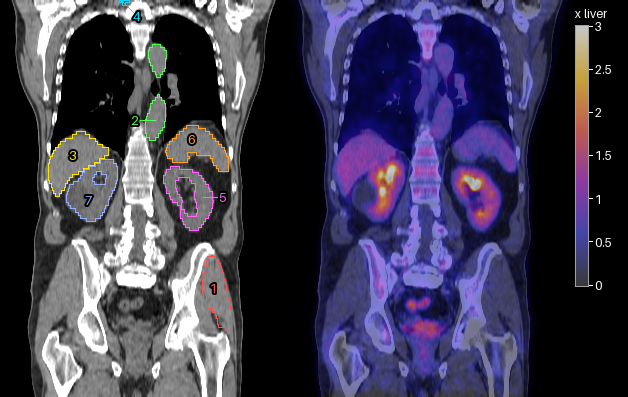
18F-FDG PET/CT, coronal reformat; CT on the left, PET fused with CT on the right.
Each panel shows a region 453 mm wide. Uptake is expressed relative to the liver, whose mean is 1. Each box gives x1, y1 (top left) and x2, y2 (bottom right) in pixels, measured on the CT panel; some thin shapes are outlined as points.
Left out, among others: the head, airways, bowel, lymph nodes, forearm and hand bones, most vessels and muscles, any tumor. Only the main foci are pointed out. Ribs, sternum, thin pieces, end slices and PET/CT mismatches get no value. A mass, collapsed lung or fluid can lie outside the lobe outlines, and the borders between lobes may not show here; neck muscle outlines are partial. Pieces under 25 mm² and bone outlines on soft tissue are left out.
The plane lies in the back part of the trunk.
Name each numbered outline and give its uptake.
1: left gluteus medius, about 0.2 x liver
2: aorta, about 0.8 x liver
3: liver, here 1.1 times the whole liver's mean
4: right paraspinal muscles
5: left kidney, about 1.3 x liver
6: spleen, about 0.8 x liver
7: right kidney, about 1.1 x liver
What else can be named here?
Lower lobe of the left lung: x1=165 y1=81 x2=222 y2=140 and x1=165 y1=94 x2=168 y2=96; about 0.4 x liver
Lower lobe of the right lung: x1=51 y1=69 x2=132 y2=155; about 0.4 x liver
Middle lobe of the right lung: x1=59 y1=94 x2=92 y2=112
Upper lobe of the left lung: x1=152 y1=16 x2=218 y2=102; about 0.3 x liver
Upper lobe of the right lung: x1=62 y1=13 x2=132 y2=99; about 0.3 x liver
Pulmonary artery: x1=172 y1=81 x2=177 y2=96
Left paraspinal muscles: x1=150 y1=0 x2=156 y2=2
Right gluteus maximus: x1=42 y1=309 x2=44 y2=318
Right gluteus medius: x1=43 y1=247 x2=77 y2=337; about 0.3 x liver
Left gluteus minimus: x1=194 y1=288 x2=214 y2=333; about 0.2 x liver
Right gluteus minimus: outline 79,297 81,305 75,324 73,327 70,327 69,330 64,330 65,325 67,324 67,319 75,312 75,309 78,308
Left psoas muscle: x1=155 y1=191 x2=173 y2=246; about 0.3 x liver
Left iliacus muscle: x1=178 y1=259 x2=187 y2=277
Right psoas muscle: x1=106 y1=188 x2=121 y2=227
Left iliac bone and acetabulum: outline 199,244 209,244 214,252 211,252 204,259 194,288 193,305 198,321 193,327 184,327 183,330 179,331 181,349 172,349 171,346 168,349 165,346 166,334 175,308 172,284 176,278 181,281 182,278 187,277 191,268 191,256; about 0.6 x liver
Left ischiopubic ramus and ischium: x1=152 y1=363 x2=159 y2=377
Right iliac bone and acetabulum: x1=72 y1=238 x2=107 y2=352; about 0.7 x liver
Right ischiopubic ramus and ischium: x1=112 y1=363 x2=120 y2=374
Sacrum: x1=117 y1=272 x2=154 y2=287 and x1=100 y1=266 x2=109 y2=290; about 0.6 x liver
Left clavicle: x1=196 y1=0 x2=206 y2=8
Right clavicle: x1=75 y1=0 x2=86 y2=5
Left femur: x1=177 y1=325 x2=229 y2=396; about 0.3 x liver
Right femur: x1=43 y1=331 x2=80 y2=396; about 0.3 x liver
Left humerus: x1=224 y1=0 x2=253 y2=18; about 0.2 x liver
Right humerus: x1=34 y1=0 x2=56 y2=12; about 0.2 x liver
Left scapula: x1=232 y1=63 x2=245 y2=108 and x1=226 y1=13 x2=241 y2=33 and x1=208 y1=0 x2=216 y2=12; about 0.6 x liver
Right scapula: outline 57,0 74,0 75,8 66,18 60,18 50,31 50,37 44,53 44,80 48,94 47,99 44,99 43,63 38,55 40,31 43,27 40,13 47,13 48,9 53,9; about 0.7 x liver
Vertebrae (parts of 13 levels): x1=127 y1=3 x2=149 y2=12 and x1=145 y1=6 x2=161 y2=18 and x1=118 y1=9 x2=132 y2=18 and x1=131 y1=25 x2=148 y2=40 and x1=134 y1=41 x2=146 y2=55 and x1=138 y1=56 x2=142 y2=58 and x1=134 y1=128 x2=141 y2=140 and x1=128 y1=144 x2=148 y2=158 and x1=122 y1=163 x2=153 y2=180 and x1=124 y1=184 x2=151 y2=202 and x1=144 y1=203 x2=152 y2=215 and x1=124 y1=206 x2=130 y2=218 and x1=110 y1=219 x2=132 y2=240 and x1=146 y1=222 x2=160 y2=237 and x1=114 y1=234 x2=130 y2=252 and x1=144 y1=238 x2=160 y2=255 and x1=104 y1=250 x2=126 y2=265 and x1=144 y1=253 x2=163 y2=268 and x1=126 y1=266 x2=148 y2=271; about 0.9 x liver
Right ribs: x1=109 y1=9 x2=118 y2=18 and x1=81 y1=13 x2=96 y2=21 and x1=126 y1=25 x2=129 y2=30 and x1=67 y1=28 x2=72 y2=37 and x1=60 y1=44 x2=64 y2=55 and x1=57 y1=59 x2=61 y2=68 and x1=56 y1=75 x2=61 y2=83 and x1=56 y1=91 x2=60 y2=102 and x1=52 y1=113 x2=55 y2=124 and x1=47 y1=144 x2=50 y2=155 and x1=44 y1=181 x2=47 y2=190 and x1=54 y1=209 x2=57 y2=215
Left ribs: outline 163,6 171,6 172,9 185,9 186,13 190,13 191,16 194,16 195,21 193,18 187,18 186,15 178,15 177,12 166,12 165,15 161,15 and x1=150 y1=25 x2=153 y2=30 and x1=206 y1=28 x2=212 y2=37 and x1=213 y1=44 x2=218 y2=52 and x1=216 y1=59 x2=220 y2=68 and x1=218 y1=75 x2=223 y2=87 and x1=220 y1=91 x2=223 y2=102 and x1=222 y1=116 x2=225 y2=130 and x1=229 y1=147 x2=232 y2=158 and x1=232 y1=184 x2=236 y2=190
Increased uptake in or close to the left kidney lies at x1=174 y1=175 x2=195 y2=190 and x1=191 y1=213 x2=195 y2=215; brightest of these: peak above the display maximum of 3 x liver. Increased uptake in or close to the right kidney lies at x1=90 y1=166 x2=110 y2=183 and x1=92 y1=184 x2=99 y2=205; brightest of these: peak above the display maximum of 3 x liver.